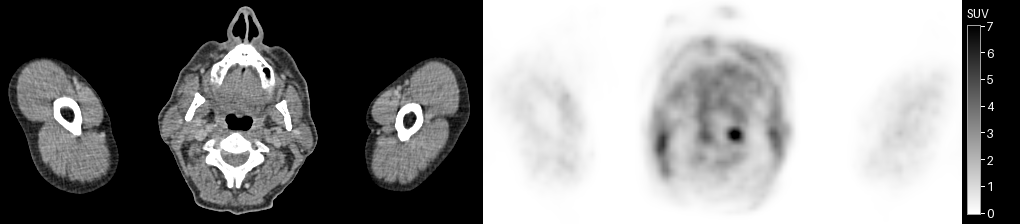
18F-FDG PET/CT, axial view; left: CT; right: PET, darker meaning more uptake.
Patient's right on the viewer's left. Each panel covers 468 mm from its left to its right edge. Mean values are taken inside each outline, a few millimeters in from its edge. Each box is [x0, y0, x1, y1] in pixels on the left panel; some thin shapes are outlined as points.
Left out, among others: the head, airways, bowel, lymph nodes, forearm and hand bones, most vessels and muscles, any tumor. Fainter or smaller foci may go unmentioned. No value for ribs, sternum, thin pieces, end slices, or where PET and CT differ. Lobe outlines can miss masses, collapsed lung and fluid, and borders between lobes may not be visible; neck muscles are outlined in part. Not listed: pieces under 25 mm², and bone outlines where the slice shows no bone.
Level of the upper cervical spine.
Structures:
- Left humerus: [396, 102, 422, 140]; SUVmean 0.8
- Right humerus: [54, 97, 81, 135]; SUVmean 0.5
- Cervical vertebra: outline 234,133 249,143 251,152 259,149 256,141 266,146 267,151 259,153 263,160 244,173 238,186 235,180 232,186 228,186 222,170 208,162 210,152 204,146 215,140 212,148 225,164 234,169 243,166 250,157 249,149 231,152 221,146 221,141; SUVmean 2.4
Increased uptake at the level of the upper neck, near the midline, next to the spine covers [209, 63, 277, 145] (peak above SUV 7, the top of the scale). Increased uptake at the level of the upper neck, far right of the midline covers [171, 113, 188, 175] (peak SUV 5.6 in this picture). A focus of increased uptake lies at the level of the upper neck, far left of the midline, at [284, 101, 300, 156]; peak SUV 4.6 in this picture. There is a focus of increased uptake at the level of the upper neck, over 4 cm in front of the spine (peak SUV 3.5 in this picture), at [258, 52, 275, 62].